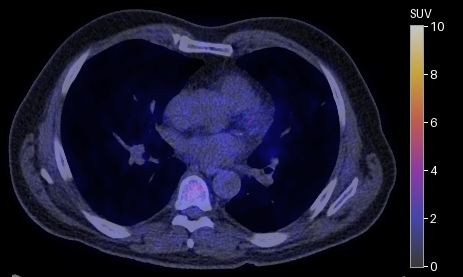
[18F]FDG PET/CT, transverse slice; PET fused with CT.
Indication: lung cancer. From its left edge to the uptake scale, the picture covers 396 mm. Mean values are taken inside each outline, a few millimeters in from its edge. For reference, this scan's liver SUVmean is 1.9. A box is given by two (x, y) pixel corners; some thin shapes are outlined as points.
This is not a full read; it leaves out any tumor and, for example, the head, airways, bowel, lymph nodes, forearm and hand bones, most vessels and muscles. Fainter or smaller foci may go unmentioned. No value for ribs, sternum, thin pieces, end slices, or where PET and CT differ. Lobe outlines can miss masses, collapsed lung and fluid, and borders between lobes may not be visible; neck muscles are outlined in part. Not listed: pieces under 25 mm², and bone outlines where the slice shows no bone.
Thoracic level.
On this slice:
Left lower lobe: (227, 107)-(338, 232) and (248, 158)-(267, 166); SUVmean 0.5, well below the liver
Right lower lobe: (62, 82)-(184, 225); SUVmean 0.5, well below the liver
Right middle lobe: (74, 41)-(187, 140); SUVmean 0.5, well below the liver
Left upper lobe: (237, 49)-(335, 160); SUVmean 0.5, well below the liver
Right upper lobe: (164, 49)-(201, 75)
Myocardium: (240, 101)-(272, 134)
Left atrium: (185, 133)-(238, 161); SUVmean 1.5, below the liver
Right atrium: (165, 87)-(187, 121); SUVmean 1.3, below the liver
Right ventricle: (211, 73)-(255, 111); SUVmean 1.2, below the liver
Aorta: (187, 92)-(223, 129) and (213, 170)-(239, 198); SUVmean 1.4, below the liver
Left deep back muscles: (196, 229)-(235, 252); SUVmean 1.1
Right deep back muscles: (145, 227)-(186, 249); SUVmean 1.0
Left scapula: outline (355, 178) (357, 184) (354, 193) (334, 212) (328, 214) (329, 208)
Right scapula: (42, 169)-(51, 182)
Vertebrae (parts of two levels): (176, 176)-(210, 211) and (173, 216)-(213, 231) and (188, 239)-(192, 246); SUVmean 2.4
Right ribs: (62, 55)-(86, 94) and (56, 141)-(72, 180) and outline (85, 213) (124, 227) (129, 235) (124, 237) (108, 235) (97, 228)
Left ribs: outline (322, 67) (329, 72) (330, 77) (335, 82) (336, 89) (340, 93) (344, 112) (343, 126) (339, 121) (339, 112) (330, 82) and outline (334, 179) (332, 191) (324, 202) (323, 208) (311, 218) (313, 215) (310, 209) (311, 206) and (248, 233)-(286, 246)